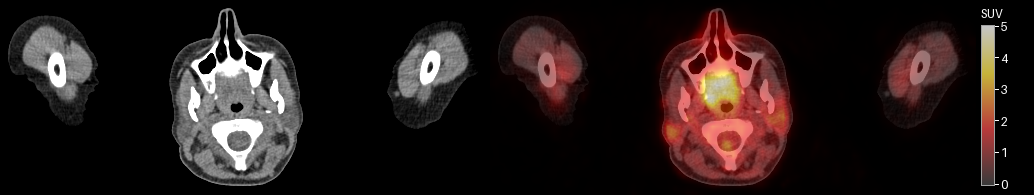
18F-FDG PET/CT, axial slice; CT on the left, PET fused with CT on the right.
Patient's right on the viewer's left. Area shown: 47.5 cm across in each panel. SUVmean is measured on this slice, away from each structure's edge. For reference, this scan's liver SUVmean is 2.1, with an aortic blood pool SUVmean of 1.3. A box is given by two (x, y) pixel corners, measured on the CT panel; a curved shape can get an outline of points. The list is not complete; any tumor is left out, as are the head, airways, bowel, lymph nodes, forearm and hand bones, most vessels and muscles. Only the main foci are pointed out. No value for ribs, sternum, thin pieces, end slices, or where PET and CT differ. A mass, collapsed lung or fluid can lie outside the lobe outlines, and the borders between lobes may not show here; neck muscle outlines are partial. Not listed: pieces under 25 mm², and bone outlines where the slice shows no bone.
Level of the upper cervical spine.
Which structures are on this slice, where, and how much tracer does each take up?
The left humerus is at (420, 50)-(439, 84), mean SUV 0.7. Right humerus, (48, 52)-(65, 87), mean SUV 0.8. Cervical vertebra outline (235, 119) (251, 120) (260, 131) (255, 138) (245, 129) (226, 134) (226, 146) (230, 150) (238, 153) (251, 147) (243, 160) (245, 169) (236, 169) (236, 160) (213, 133) (216, 124): mean SUV 1.9.
Focal uptake at the level of the upper neck, near the midline, in front of the spine, at (211, 70)-(248, 107): SUV up to 4.9 here.